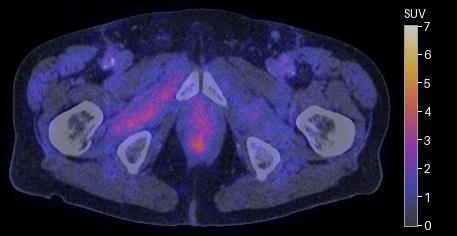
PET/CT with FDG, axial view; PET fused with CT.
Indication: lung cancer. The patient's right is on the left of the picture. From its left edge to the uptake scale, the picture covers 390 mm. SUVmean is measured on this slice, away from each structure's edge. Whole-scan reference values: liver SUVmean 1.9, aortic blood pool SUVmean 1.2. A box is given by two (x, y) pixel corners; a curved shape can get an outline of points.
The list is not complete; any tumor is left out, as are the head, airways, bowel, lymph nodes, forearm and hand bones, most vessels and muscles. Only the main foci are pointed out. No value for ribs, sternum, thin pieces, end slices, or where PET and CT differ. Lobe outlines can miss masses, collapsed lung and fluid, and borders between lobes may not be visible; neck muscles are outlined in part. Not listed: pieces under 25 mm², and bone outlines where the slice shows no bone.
Pelvic level.
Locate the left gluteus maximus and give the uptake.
At (217, 163)-(347, 211); SUVmean about 0.5.
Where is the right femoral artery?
At (105, 57)-(113, 67).
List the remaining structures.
Right femur: (48, 101)-(102, 155); SUVmean about 0.4
Right pubic body: (176, 71)-(198, 101); SUVmean about 1.4
Right iliopsoas: (76, 83)-(99, 99); SUVmean about 0.7
Right ischium: (117, 131)-(150, 173); SUVmean about 0.8
Left iliopsoas: (299, 88)-(321, 105); SUVmean about 0.8
Right femoral vein: (120, 54)-(128, 62)
Right gluteus maximus: (48, 157)-(175, 210); SUVmean about 0.7
Left ischium: (246, 137)-(279, 179); SUVmean about 0.9
Left femur: (296, 105)-(355, 156); SUVmean about 0.5
Left pubic bone: (202, 71)-(227, 108); SUVmean about 1.0